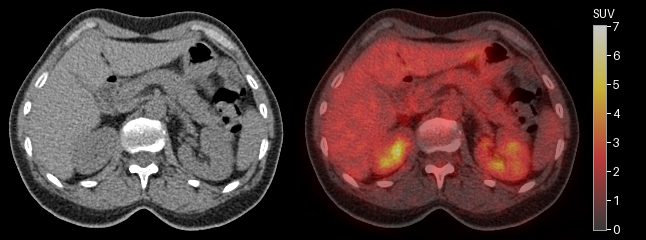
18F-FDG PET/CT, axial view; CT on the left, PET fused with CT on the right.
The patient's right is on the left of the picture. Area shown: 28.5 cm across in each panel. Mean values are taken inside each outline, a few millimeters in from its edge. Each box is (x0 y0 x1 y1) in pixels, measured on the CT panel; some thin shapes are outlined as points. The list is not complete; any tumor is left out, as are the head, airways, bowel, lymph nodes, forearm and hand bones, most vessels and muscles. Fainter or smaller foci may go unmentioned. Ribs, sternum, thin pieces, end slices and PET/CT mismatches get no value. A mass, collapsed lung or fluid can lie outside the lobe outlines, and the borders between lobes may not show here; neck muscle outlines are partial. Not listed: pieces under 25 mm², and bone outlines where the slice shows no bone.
Abdominal level.
Gallbladder at (75 75 88 88). Left kidney (178 127 232 180): SUVmean 2.9, above the liver. Right kidney (72 127 115 174): SUVmean 3.5, above the liver. Liver outline 92,32 123,43 172,43 187,38 195,38 195,42 162,65 134,74 110,72 97,88 91,90 99,107 99,122 75,141 71,152 74,159 72,174 61,179 39,162 33,151 30,112 36,95 59,59 73,44: SUVmean 2.2. Pancreas outline 156,69 185,76 197,95 219,116 217,126 193,117 160,83 146,83 134,94 120,94 123,84: SUVmean 2.0, similar to the liver. Spleen (237 109 262 169): SUVmean 1.4, below the liver. Stomach, (181 43 217 80), SUVmean 1.4, below the liver. Aorta, (144 96 166 117), SUVmean 1.9, similar to the liver. The inferior vena cava is at (115 96 135 112), SUVmean 1.9, similar to the liver. Left deep back muscles, (149 173 211 209), SUVmean 0.8. Right deep back muscles (75 175 139 206): SUVmean 0.7. The left psoas is at (166 143 171 157). The right psoas is at (113 146 119 160). Vertebrae (parts of two levels) at (123 118 160 132) and (141 143 162 151) and (129 164 157 188). Right ribs: (36 72 48 86) and (24 103 29 112) and (24 138 31 154) and (47 173 60 185) and (81 181 95 186). Left ribs: (247 75 256 88) and (260 104 266 117) and (260 139 266 157) and (189 180 199 186) and (224 181 239 191).
Increased uptake in or close to the left kidney lies at (199 162 205 166); peak SUV 4.5 in this picture. On PET there is increased uptake at (85 141 106 165), in or next to the right kidney (peak SUV 5.8 in this picture).